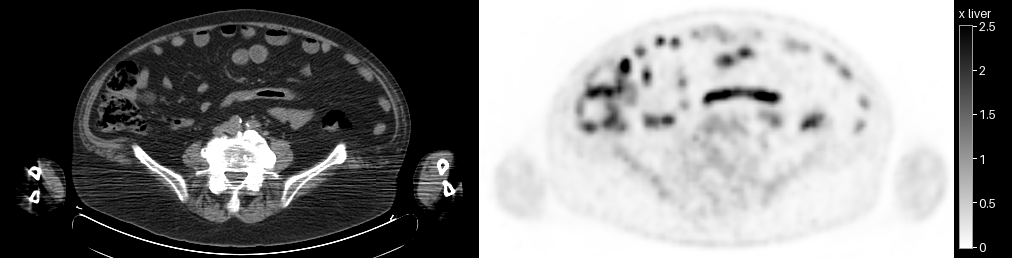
FDG PET/CT, transverse slice; CT on the left, PET in inverted gray scale on the right.
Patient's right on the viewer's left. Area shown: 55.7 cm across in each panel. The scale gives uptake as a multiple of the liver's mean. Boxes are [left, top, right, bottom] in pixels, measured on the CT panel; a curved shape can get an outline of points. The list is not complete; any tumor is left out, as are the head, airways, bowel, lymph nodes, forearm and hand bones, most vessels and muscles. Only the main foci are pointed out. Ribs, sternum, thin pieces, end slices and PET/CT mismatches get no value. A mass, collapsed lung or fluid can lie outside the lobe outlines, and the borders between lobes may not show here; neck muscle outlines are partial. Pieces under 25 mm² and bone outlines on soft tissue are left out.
Lower abdomen, at the iliac crests.
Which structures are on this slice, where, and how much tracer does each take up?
Left common iliac artery: [245, 120, 259, 128]. Right common iliac artery: [230, 115, 241, 127]. Left common iliac vein: [229, 126, 240, 133]. The right common iliac vein is at [213, 123, 230, 134]. Left deep back muscles [242, 193, 278, 221]: mean uptake 0.3 times the liver's. Right deep back muscles, [189, 188, 227, 220], mean uptake 0.3 times the liver's. Left gluteus medius at [298, 173, 330, 195]. Right gluteus medius at [153, 174, 170, 188]. Left psoas [270, 140, 291, 168]: mean uptake 0.3 times the liver's. Right psoas, [184, 144, 202, 167], mean uptake 0.4 times the liver's. Left ilium, outline 339,145 345,148 344,160 328,166 306,181 284,206 281,200 287,181 322,163, mean uptake 0.5 times the liver's. Right ilium, outline 136,147 154,162 181,177 187,194 184,200 180,199 162,176 136,156, mean uptake 0.6 times the liver's. Vertebrae (parts of two levels), [196, 135, 277, 194] and [213, 182, 225, 193] and [248, 184, 255, 189] and [228, 195, 238, 210], mean uptake 0.6 times the liver's.
Further areas of uptake in the abdomen or pelvis: [226, 90, 261, 101], [270, 91, 298, 101], [109, 88, 134, 95], [141, 59, 149, 72] and [166, 73, 169, 78]; brightest of these: peak above 2.5 times the liver's mean, the top of the scale.